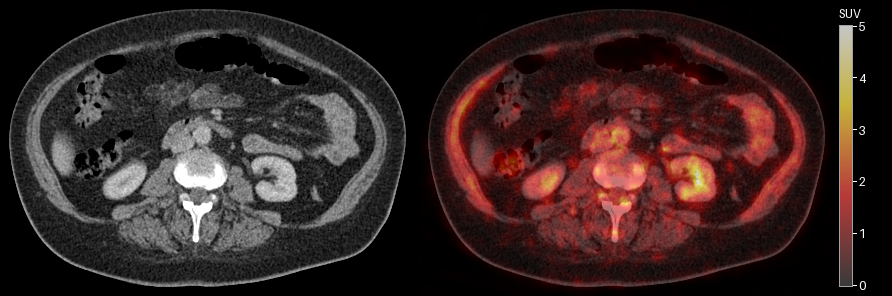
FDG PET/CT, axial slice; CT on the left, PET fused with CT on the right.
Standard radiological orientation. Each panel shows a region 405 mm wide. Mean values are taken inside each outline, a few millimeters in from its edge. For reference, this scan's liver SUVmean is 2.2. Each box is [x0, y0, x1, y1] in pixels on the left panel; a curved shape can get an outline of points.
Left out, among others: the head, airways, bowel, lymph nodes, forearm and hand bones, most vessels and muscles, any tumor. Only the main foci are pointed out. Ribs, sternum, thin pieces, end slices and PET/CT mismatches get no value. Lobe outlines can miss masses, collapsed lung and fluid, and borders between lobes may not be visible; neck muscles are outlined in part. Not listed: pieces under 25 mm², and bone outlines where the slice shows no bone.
The slice passes through the abdomen.
[{"structure": "left kidney", "location": "[251, 156, 296, 201]", "uptake": "SUVmean 2.7, above the liver"}, {"structure": "right kidney", "location": "[103, 162, 146, 198]", "uptake": "SUVmean 2.1, similar to the liver"}, {"structure": "liver", "location": "[53, 134, 72, 173]"}, {"structure": "aorta", "location": "[193, 128, 210, 144]", "uptake": "SUVmean 2.2, similar to the liver"}, {"structure": "inferior vena cava", "location": "[171, 136, 193, 152]", "uptake": "SUVmean 1.9, similar to the liver"}, {"structure": "left deep back muscles", "location": "[202, 211, 266, 250]", "uptake": "SUVmean 0.8"}, {"structure": "right deep back muscles", "location": "[123, 210, 190, 250]", "uptake": "SUVmean 0.9"}, {"structure": "left psoas", "location": "[230, 167, 252, 201]", "uptake": "SUVmean 1.2"}, {"structure": "right psoas", "location": "[142, 160, 172, 198]", "uptake": "SUVmean 1.1"}, {"structure": "vertebra", "location": "[174, 164, 226, 189] and outline 184,201 191,202 197,207 201,204 211,204 210,211 200,216 197,241 192,240 194,224 191,213 183,208"}]
On PET there is increased uptake at [276, 170, 281, 185], in or next to the left kidney (peak above SUV 5, the top of the scale).